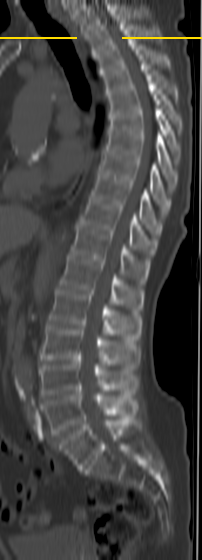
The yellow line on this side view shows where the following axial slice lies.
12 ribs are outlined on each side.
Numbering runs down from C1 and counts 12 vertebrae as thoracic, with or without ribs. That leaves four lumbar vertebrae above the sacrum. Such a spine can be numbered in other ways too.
Level: T2.
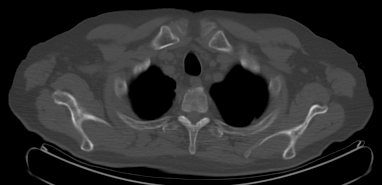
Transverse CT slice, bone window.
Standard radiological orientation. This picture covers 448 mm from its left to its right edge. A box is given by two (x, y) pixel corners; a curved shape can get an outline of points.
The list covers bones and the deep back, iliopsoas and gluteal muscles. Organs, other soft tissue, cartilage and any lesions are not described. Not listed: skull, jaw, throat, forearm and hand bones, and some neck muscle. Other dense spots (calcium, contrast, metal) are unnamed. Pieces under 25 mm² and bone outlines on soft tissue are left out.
[{"structure": "T2 vertebra", "location": "(182, 89)-(207, 112) and outline (179, 119) (187, 120) (191, 124) (208, 120) (197, 131) (193, 153) (189, 151) (189, 132)"}, {"structure": "part of T3", "location": "(210, 126)-(221, 136) and (162, 123)-(175, 130) and (179, 116)-(186, 119) and (200, 118)-(207, 121)"}, {"structure": "left 1st rib", "location": "(241, 59)-(258, 72)"}, {"structure": "left 2nd rib", "location": "(269, 78)-(280, 95)"}, {"structure": "left 3rd rib", "location": "outline (270, 114) (273, 114) (274, 118) (266, 127) (246, 135) (227, 134) (213, 121) (216, 118) (229, 127) (246, 128) (256, 125)"}, {"structure": "right 1st rib", "location": "(134, 60)-(149, 73)"}, {"structure": "right 2nd rib", "location": "(115, 79)-(126, 97)"}, {"structure": "right 3rd rib", "location": "(119, 114)-(167, 129)"}, {"structure": "sternum", "location": "(207, 26)-(214, 33)"}, {"structure": "left clavicle", "location": "(208, 30)-(233, 53)"}, {"structure": "right clavicle", "location": "(148, 26)-(178, 50)"}, {"structure": "left scapula", "location": "outline (313, 104) (324, 104) (327, 109) (311, 119) (296, 144) (295, 154) (285, 158) (283, 153) (290, 140) (287, 135) (276, 134) (265, 139) (299, 123)"}, {"structure": "right scapula", "location": "outline (57, 89) (72, 94) (105, 122) (88, 119) (81, 124) (92, 143) (91, 149) (81, 148) (81, 138) (71, 123) (68, 108) (54, 102) (52, 95)"}, {"structure": "left deep back muscles", "location": "(198, 129)-(221, 151)"}, {"structure": "right deep back muscles", "location": "(161, 126)-(186, 148)"}]